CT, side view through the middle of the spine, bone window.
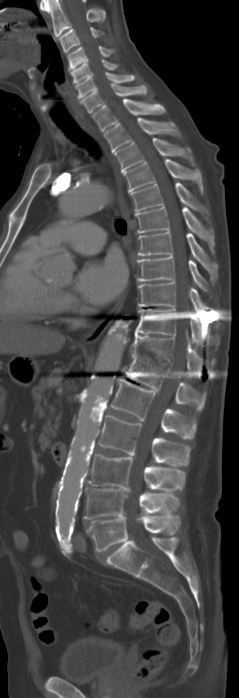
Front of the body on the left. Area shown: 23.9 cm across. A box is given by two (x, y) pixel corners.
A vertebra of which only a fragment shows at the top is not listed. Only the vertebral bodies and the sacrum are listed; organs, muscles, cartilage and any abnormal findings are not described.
C2 at (47, 0)-(71, 36) (cut by the top edge). C3 at (60, 31)-(77, 49). C4 at (68, 49)-(85, 66). The C5 vertebra is at (72, 65)-(90, 80). The C6 vertebra is at (77, 79)-(94, 94). C7 at (83, 93)-(101, 109). The T1 vertebra is at (94, 108)-(115, 127). T2: (105, 126)-(129, 147). The T3 vertebra is at (117, 145)-(141, 169). T4 at (126, 164)-(153, 187). The T5 vertebra is at (133, 186)-(162, 208). T6 at (139, 208)-(169, 231). The T7 vertebra is at (139, 233)-(172, 255). The T8 vertebra is at (140, 257)-(174, 280). The T9 vertebra is at (141, 283)-(175, 306). The T10 vertebra is at (139, 310)-(175, 334). The T11 vertebra is at (133, 337)-(174, 363). T12 at (127, 355)-(163, 388). L1: (113, 380)-(152, 418). L2: (100, 416)-(139, 453). L3: (92, 455)-(130, 487). L4: (86, 488)-(127, 517). L5 at (88, 517)-(127, 550). Sacrum and coccyx at (105, 538)-(202, 676).